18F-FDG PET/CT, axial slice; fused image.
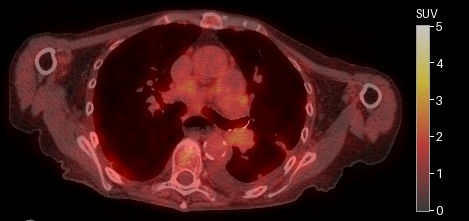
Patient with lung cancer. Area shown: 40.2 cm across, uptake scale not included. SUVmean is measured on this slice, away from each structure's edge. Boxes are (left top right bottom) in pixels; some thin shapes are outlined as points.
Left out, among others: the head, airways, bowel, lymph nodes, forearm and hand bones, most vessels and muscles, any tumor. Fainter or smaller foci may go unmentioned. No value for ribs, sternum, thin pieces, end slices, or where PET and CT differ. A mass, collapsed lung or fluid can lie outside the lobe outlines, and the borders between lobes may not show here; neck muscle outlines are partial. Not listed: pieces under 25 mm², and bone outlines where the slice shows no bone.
Chest.
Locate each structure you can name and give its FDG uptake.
Outlined structures:
- Left lower lobe: (226 141 282 181)
- Right lower lobe: (116 116 182 180); SUVmean 0.6
- Left upper lobe: (218 30 305 148); SUVmean 0.5
- Right upper lobe: (93 24 200 155); SUVmean 0.5
- Aorta: (193 46 226 77) and (204 135 228 158); SUVmean 1.6
- Pulmonary artery: (213 70 243 109) and (169 89 206 105) and (244 135 249 143); SUVmean 1.6
- Left deep back muscles: (189 193 215 206)
- Right deep back muscles: (150 190 179 203); SUVmean 1.2
- Left humerus: (360 83 381 108); SUVmean 0.5
- Right humerus: (35 47 56 74); SUVmean 0.5
- Left scapula: (268 152 315 196)
- Right scapula: outline 79,135 84,135 88,139 103,177 110,185 109,189 103,185 94,161 80,146
- Sternum: (199 13 224 28)
- Vertebra: outline 187,139 199,147 202,163 199,180 214,192 214,199 209,199 202,191 183,194 169,186 153,189 155,184 172,179 173,150; SUVmean 1.9
- Right ribs: (158 16 166 22) and (110 39 123 49) and (93 59 102 68) and (89 79 95 88) and (86 101 92 114) and (90 132 97 146) and (106 167 120 182)
- Left ribs: (256 26 265 32) and (289 58 300 69) and (304 83 311 92) and (306 103 312 115) and (301 127 308 142) and (284 156 295 172) and (243 186 266 197)